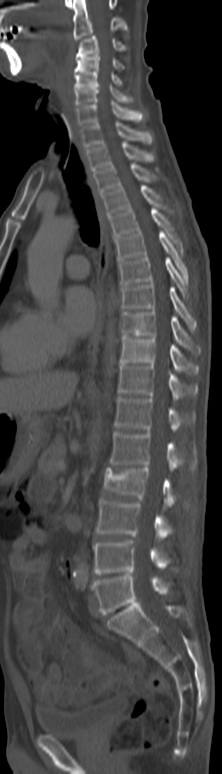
CT, side view through the middle of the spine, bone window.
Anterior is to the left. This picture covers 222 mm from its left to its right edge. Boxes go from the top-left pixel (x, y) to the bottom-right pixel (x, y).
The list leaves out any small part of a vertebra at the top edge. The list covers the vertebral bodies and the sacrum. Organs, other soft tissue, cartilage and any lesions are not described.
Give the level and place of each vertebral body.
The vertebral bodies shown are:
- C2: (72, 0) to (92, 38) (only partly shown)
- C3: (78, 39) to (98, 56)
- C4: (78, 57) to (98, 71)
- C5: (76, 72) to (97, 86)
- C6: (76, 87) to (96, 101)
- C7: (78, 102) to (97, 122)
- T1: (82, 126) to (103, 145)
- T2: (88, 148) to (109, 167)
- T3: (95, 169) to (117, 189)
- T4: (104, 190) to (128, 212)
- T5: (111, 212) to (137, 236)
- T6: (117, 235) to (145, 258)
- T7: (120, 260) to (151, 283)
- T8: (123, 285) to (154, 308)
- T9: (123, 312) to (155, 335)
- T10: (121, 339) to (155, 362)
- T11: (118, 366) to (154, 392)
- T12: (115, 399) to (153, 428)
- L1: (111, 433) to (150, 464)
- L2: (105, 468) to (148, 494)
- L3: (98, 501) to (139, 533)
- L4: (95, 540) to (133, 572)
- L5: (93, 576) to (133, 611)
- Sacrum and coccyx: (107, 600) to (205, 758)